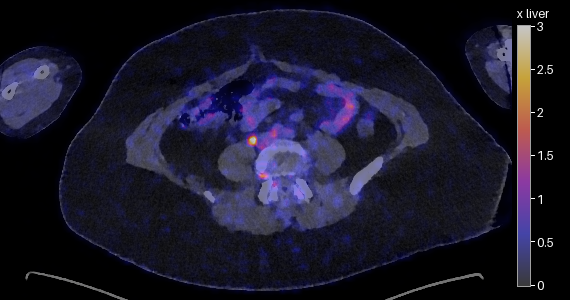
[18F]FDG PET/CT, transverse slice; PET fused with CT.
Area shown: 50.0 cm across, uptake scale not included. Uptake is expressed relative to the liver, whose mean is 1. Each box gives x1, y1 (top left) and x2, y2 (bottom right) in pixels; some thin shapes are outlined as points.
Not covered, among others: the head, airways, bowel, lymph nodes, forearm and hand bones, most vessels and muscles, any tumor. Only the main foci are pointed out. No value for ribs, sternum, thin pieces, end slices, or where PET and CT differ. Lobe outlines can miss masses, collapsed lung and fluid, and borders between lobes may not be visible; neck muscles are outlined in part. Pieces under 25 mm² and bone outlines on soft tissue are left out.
Lower abdomen, at the iliac crests.
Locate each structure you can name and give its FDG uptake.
Anatomy and uptake:
- Left common iliac artery: x1=284 y1=128 x2=294 y2=138
- Right common iliac artery: x1=272 y1=123 x2=283 y2=135
- Left deep back muscles: x1=292 y1=186 x2=351 y2=227; mean uptake 0.2 times the liver's
- Right deep back muscles: x1=217 y1=196 x2=282 y2=232; mean uptake 0.2 times the liver's
- Left psoas: x1=308 y1=134 x2=342 y2=172; mean uptake 0.2 times the liver's
- Right psoas: x1=221 y1=142 x2=254 y2=181; mean uptake 0.2 times the liver's
- Left ilium: outline 381,155 384,155 384,161 380,169 353,197 348,192 351,181 359,171; mean uptake 0.3 times the liver's
- Right ilium: x1=192 y1=185 x2=215 y2=206
- Vertebrae (parts of two levels): outline 276,141 294,142 298,146 295,149 275,150 266,158 261,167 258,167 256,159 259,153 and x1=272 y1=171 x2=297 y2=177 and x1=296 y1=178 x2=311 y2=200 and x1=259 y1=179 x2=272 y2=201 and x1=267 y1=190 x2=275 y2=200 and x1=295 y1=190 x2=303 y2=198
There is increased uptake outside the named organs at x1=249 y1=136 x2=256 y2=144 (peak above 3 times the liver's mean, the top of the scale).